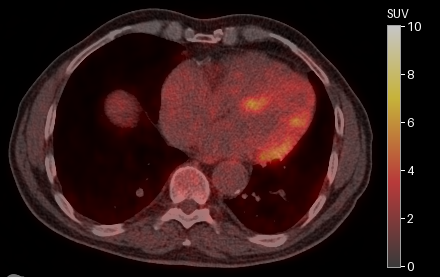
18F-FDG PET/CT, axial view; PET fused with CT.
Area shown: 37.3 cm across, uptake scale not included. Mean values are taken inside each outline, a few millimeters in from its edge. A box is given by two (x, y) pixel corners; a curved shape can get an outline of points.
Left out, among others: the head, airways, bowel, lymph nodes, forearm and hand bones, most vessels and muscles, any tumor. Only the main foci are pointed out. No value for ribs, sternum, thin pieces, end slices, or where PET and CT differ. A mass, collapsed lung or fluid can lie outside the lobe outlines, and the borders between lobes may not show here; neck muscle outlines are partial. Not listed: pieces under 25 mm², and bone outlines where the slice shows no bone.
Level of the lung bases and upper abdomen.
Structures:
- Liver: (108, 95)-(131, 117)
- Lower lobe of the left lung: (226, 147)-(330, 232); mean SUV 1.0
- Lower lobe of the right lung: (54, 86)-(187, 223); mean SUV 0.6
- Middle lobe of the right lung: (63, 33)-(182, 117); mean SUV 0.4
- Upper lobe of the left lung: (295, 72)-(333, 149); mean SUV 0.5
- Heart muscle: outline (288, 72) (304, 76) (313, 87) (316, 98) (313, 120) (304, 137) (290, 152) (271, 160) (255, 160) (249, 152) (274, 149) (297, 131) (305, 118) (308, 103) (305, 87) (288, 78) (250, 100) (225, 105) (226, 99) (265, 76); mean SUV 3.1
- Left atrium: (197, 119)-(248, 154); mean SUV 1.6
- Right atrium: (160, 62)-(214, 143); mean SUV 1.8
- Left ventricle: (223, 79)-(307, 151); mean SUV 2.6
- Right ventricle: (200, 52)-(290, 97); mean SUV 1.4
- Aorta: (212, 161)-(248, 195); mean SUV 1.6
- IVC: (171, 141)-(187, 146)
- Left paraspinal muscles: (192, 226)-(244, 252); mean SUV 0.9
- Right paraspinal muscles: (128, 223)-(180, 248); mean SUV 1.1
- Sternum: (187, 32)-(217, 42)
- Vertebrae (parts of two levels): (171, 167)-(208, 205) and (154, 207)-(219, 232) and (183, 239)-(190, 245); mean SUV 2.1
- Right ribs: (66, 38)-(103, 72) and (44, 107)-(54, 138) and (46, 156)-(56, 183) and (55, 195)-(79, 222) and (94, 224)-(123, 235)
- Left ribs: (291, 44)-(328, 85) and (335, 107)-(342, 135) and (328, 153)-(336, 185) and (302, 196)-(324, 226) and (248, 235)-(285, 246)